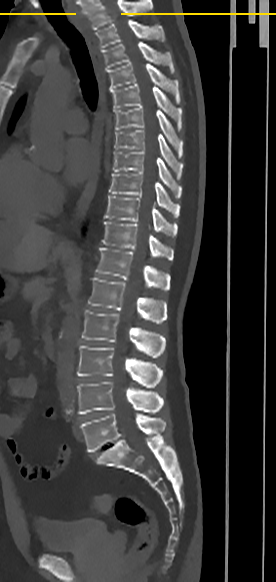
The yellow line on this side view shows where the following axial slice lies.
The line runs through the body of T1.
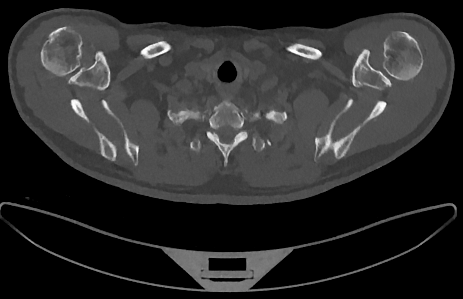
Transverse CT slice, bone window.
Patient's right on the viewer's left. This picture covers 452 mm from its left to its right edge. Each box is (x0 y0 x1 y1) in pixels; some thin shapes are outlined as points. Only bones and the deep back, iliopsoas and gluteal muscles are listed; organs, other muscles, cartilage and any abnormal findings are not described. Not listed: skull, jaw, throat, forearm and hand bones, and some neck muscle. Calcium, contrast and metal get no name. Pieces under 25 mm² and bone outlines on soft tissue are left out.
T1 vertebra: (209 107 243 129) and outline 207,134 217,137 219,142 226,146 231,145 236,136 246,136 246,138 229,151 228,161 224,164 226,162 224,154 216,147 214,142 207,138. The part of T2 is at (250 137 263 152) and (190 139 203 152) and (238 133 246 136). Left 1st rib at (265 109 287 123) and (243 112 260 118). Left 2nd rib at (263 138 275 145). The right 1st rib is at (166 109 209 122). The left clavicle is at (283 42 320 58). Right clavicle at (141 41 176 56). The left humerus is at (382 31 424 81). The right humerus is at (40 27 83 78). The left scapula is at outline 353,99 358,99 354,109 342,116 338,123 342,133 360,122 376,99 383,100 386,107 358,131 340,158 333,159 329,155 316,158 316,139 332,132 335,119 and (353 45 394 92). The right scapula is at outline 78,97 83,97 86,113 97,126 109,136 117,137 119,132 114,120 107,118 98,106 98,99 105,102 122,124 128,141 136,146 136,164 126,158 112,161 104,156 91,123 72,109 71,100 and (66 48 110 96). The left deep back muscles are at (232 145 261 174). The right deep back muscles are at (192 145 219 171).